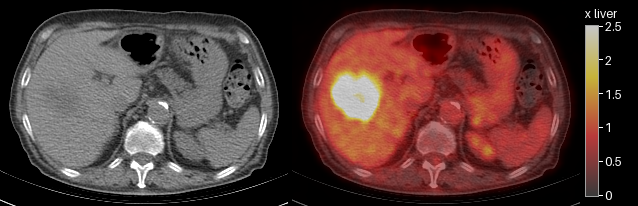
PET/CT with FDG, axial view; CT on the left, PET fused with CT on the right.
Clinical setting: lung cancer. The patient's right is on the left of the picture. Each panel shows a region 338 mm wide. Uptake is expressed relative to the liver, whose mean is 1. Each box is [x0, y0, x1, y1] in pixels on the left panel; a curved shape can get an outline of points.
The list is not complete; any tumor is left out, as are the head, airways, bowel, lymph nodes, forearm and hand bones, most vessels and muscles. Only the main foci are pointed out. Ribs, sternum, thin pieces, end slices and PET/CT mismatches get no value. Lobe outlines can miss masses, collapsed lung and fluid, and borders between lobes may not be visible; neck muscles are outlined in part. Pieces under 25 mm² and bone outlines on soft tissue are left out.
The slice passes through the abdomen.
| Structure | Location | Uptake |
|---|---|---|
| left kidney | [174, 131, 202, 159] | mean uptake 1.1 times the liver's |
| liver | [26, 30, 145, 166] | here 1.1 times the whole liver's mean |
| pancreas | [157, 68, 189, 93] | mean uptake 0.6 times the liver's |
| spleen | [198, 107, 259, 167] | mean uptake 0.8 times the liver's |
| stomach | [175, 37, 227, 126] and [119, 30, 163, 70] | mean uptake 0.9 times the liver's |
| aorta | [147, 102, 169, 124] | mean uptake 0.8 times the liver's |
| inferior vena cava | [114, 96, 131, 111] | - |
| portal and splenic vein | [101, 76, 107, 83] | - |
| left deep back muscles | [147, 168, 199, 187] | mean uptake 0.4 times the liver's |
| right deep back muscles | [93, 168, 136, 184] | mean uptake 0.4 times the liver's |
| vertebra | [124, 122, 162, 154] and [131, 162, 152, 187] | - |
| right ribs | [22, 69, 28, 86] and [23, 115, 32, 138] and [110, 158, 121, 167] and [63, 169, 79, 176] | - |
| left ribs | [255, 69, 263, 85] and [259, 115, 266, 136] and [168, 162, 181, 171] and [216, 167, 234, 177] | - |
There is increased uptake at [40, 74, 87, 120] (peak above 2.5 times the liver's mean, the top of the scale).